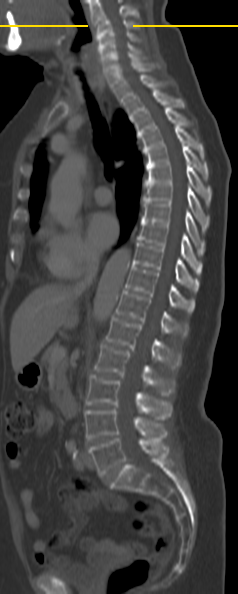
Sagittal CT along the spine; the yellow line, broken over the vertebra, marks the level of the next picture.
Level: C3.
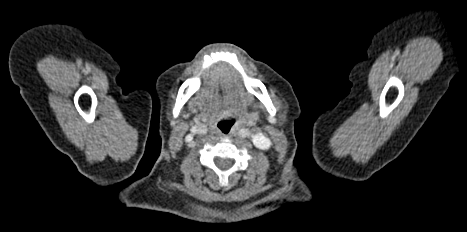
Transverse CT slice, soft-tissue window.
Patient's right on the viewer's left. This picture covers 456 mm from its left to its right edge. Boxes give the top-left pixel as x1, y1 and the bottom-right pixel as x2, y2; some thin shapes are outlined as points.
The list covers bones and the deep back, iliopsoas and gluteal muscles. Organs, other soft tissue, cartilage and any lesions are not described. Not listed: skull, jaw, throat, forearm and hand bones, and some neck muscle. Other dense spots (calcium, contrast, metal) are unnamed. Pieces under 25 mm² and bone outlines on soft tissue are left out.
[{"structure": "C3 vertebra", "location": "x1=201 y1=144 x2=249 y2=185"}, {"structure": "left humerus", "location": "x1=379 y1=76 x2=404 y2=117"}, {"structure": "right humerus", "location": "x1=74 y1=85 x2=96 y2=122"}]